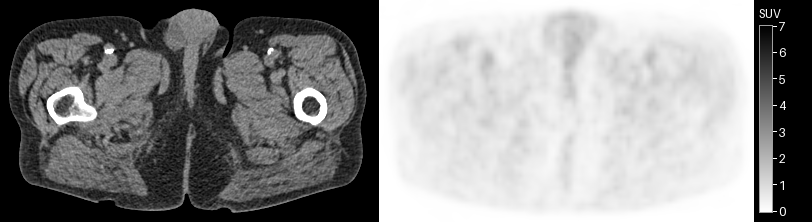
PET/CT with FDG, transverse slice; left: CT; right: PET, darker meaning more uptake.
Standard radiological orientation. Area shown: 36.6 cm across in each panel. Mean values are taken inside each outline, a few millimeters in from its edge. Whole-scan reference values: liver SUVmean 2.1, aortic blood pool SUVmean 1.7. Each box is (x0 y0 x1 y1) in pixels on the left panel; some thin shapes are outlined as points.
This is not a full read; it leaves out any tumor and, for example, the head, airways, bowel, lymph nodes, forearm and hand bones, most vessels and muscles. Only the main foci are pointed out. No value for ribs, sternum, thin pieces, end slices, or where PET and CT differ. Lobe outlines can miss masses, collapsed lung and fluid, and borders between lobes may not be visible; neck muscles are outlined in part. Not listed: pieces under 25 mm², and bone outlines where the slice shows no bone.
Upper thighs.
The left gluteus maximus is at (229 141 334 198), SUVmean about 0.6. Right gluteus maximus (46 138 140 191): SUVmean about 0.7. The left femur is at (294 87 327 124), SUVmean about 0.6. Right femur (47 86 96 124): SUVmean about 0.8.